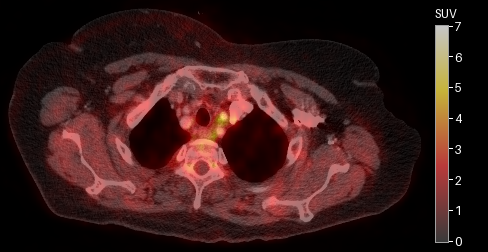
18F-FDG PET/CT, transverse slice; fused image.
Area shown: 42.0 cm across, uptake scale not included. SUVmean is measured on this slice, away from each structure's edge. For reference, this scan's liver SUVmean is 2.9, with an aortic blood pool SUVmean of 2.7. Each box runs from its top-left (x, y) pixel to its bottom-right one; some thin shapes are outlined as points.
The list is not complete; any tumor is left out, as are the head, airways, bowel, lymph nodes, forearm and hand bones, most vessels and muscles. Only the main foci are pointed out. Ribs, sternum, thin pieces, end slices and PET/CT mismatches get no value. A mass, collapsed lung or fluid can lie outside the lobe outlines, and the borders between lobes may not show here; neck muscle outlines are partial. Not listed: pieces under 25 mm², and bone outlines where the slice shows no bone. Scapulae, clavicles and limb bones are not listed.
Lower neck and top of the chest.
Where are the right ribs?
Outline (169, 75) (173, 79) (170, 89) (133, 126) (129, 126) (126, 120) (129, 113) (150, 98) (155, 87) (164, 83) and (117, 138) to (130, 163) and (176, 147) to (184, 160).
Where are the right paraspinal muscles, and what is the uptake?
At (162, 178) to (193, 203); mean SUV 1.0.
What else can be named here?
Vertebrae (parts of two levels): (191, 139) to (216, 146) and outline (189, 149) (203, 152) (214, 149) (216, 165) (222, 172) (222, 177) (212, 180) (202, 189) (197, 208) (194, 206) (194, 184) (185, 175) (175, 172) (185, 163); mean SUV 2.1
Upper lobe of the right lung: (131, 99) to (188, 168); mean SUV 0.5, well below the liver
Upper lobe of the left lung: (223, 109) to (287, 180); mean SUV 0.6, well below the liver
Left ribs: outline (255, 87) (265, 92) (271, 105) (284, 116) (287, 121) (285, 125) (277, 122) (261, 106) (258, 106) (252, 92) and (288, 136) to (301, 163) and (219, 151) to (226, 164) and (252, 187) to (267, 191)
Left paraspinal muscles: (205, 183) to (234, 206); mean SUV 1.1
Sternum: (183, 66) to (244, 89)
A focus of increased uptake lies in the lower neck or upper chest, left of the midline, at (216, 114) to (225, 124); SUV up to 4.9 here.